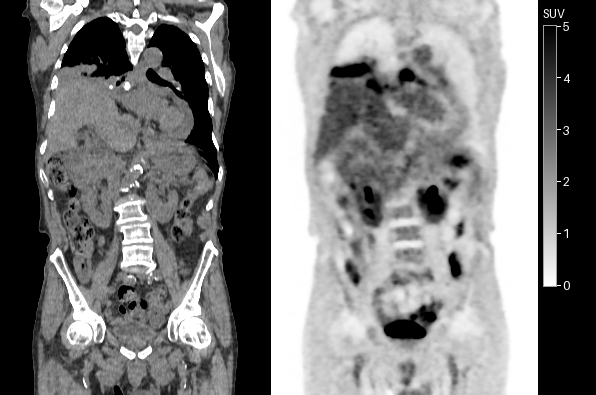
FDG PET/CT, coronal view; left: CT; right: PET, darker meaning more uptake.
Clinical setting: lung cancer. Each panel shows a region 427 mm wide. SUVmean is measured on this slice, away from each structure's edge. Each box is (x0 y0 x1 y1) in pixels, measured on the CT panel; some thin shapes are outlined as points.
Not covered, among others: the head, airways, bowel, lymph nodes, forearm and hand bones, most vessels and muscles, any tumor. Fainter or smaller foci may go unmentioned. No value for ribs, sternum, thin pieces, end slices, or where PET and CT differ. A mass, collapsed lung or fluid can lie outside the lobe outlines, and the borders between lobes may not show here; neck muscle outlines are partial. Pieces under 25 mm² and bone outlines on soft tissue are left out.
The plane lies in the middle of the trunk.
[{"structure": "left adrenal gland", "location": "(147 170 153 178)"}, {"structure": "urinary bladder", "location": "(112 321 155 340)", "uptake": "peak over SUV 5, where the scale ends"}, {"structure": "gallbladder", "location": "(79 133 81 138)"}, {"structure": "left kidney", "location": "(156 190 177 220) and (161 176 171 185)", "uptake": "over SUV 5, where the scale ends"}, {"structure": "right kidney", "location": "(81 186 105 224) and (101 193 106 206)", "uptake": "SUVmean about 3.9"}, {"structure": "liver", "location": "(45 84 136 159)", "uptake": "SUVmean about 3.5"}, {"structure": "left lower lobe", "location": "(185 107 218 176)", "uptake": "SUVmean about 1.0"}, {"structure": "right lower lobe", "location": "(107 53 131 74)"}, {"structure": "left upper lobe", "location": "(149 25 207 110)", "uptake": "SUVmean about 0.8"}, {"structure": "right upper lobe", "location": "(62 18 125 71)", "uptake": "SUVmean about 0.7"}, {"structure": "pancreas", "location": "(93 156 106 173)"}, {"structure": "spleen", "location": "(194 169 212 194)", "uptake": "SUVmean about 2.3"}, {"structure": "stomach", "location": "(152 144 195 176)", "uptake": "SUVmean about 3.1; within 1 cm of its outline or inside it: peak over SUV 5, where the scale ends"}, {"structure": "myocardium", "location": "(158 107 185 131)", "uptake": "SUVmean about 1.7"}, {"structure": "left atrium", "location": "(125 88 166 118)", "uptake": "SUVmean about 3.2"}, {"structure": "left ventricle", "location": "(161 112 172 122)"}, {"structure": "aorta", "location": "(121 153 144 190) and (144 47 162 67)", "uptake": "SUVmean about 3.1"}, {"structure": "left iliac artery", "location": "(150 270 160 280)"}, {"structure": "left external iliac artery", "location": "(166 300 171 306)"}, {"structure": "right iliac artery", "location": "(124 277 133 283) and (105 286 113 292)"}, {"structure": "left iliac vein", "location": "(137 272 148 278)"}, {"structure": "left external iliac vein", "location": "(164 304 169 311)"}, {"structure": "right iliac vein", "location": "(116 270 125 280) and (101 291 107 303)"}, {"structure": "inferior vena cava", "location": "(107 154 122 197) and (122 114 139 131)", "uptake": "SUVmean about 3.0"}, {"structure": "portal and splenic vein", "location": "(91 126 103 139)"}, {"structure": "pulmonary artery", "location": "(159 68 170 78)"}, {"structure": "left deep back muscles", "location": "(139 0 154 18)", "uptake": "SUVmean about 1.5"}, {"structure": "right deep back muscles", "location": "(115 0 131 15)", "uptake": "SUVmean about 1.4"}, {"structure": "left gluteus medius", "location": "(209 258 226 327)", "uptake": "SUVmean about 1.1"}, {"structure": "right gluteus medius", "location": "(40 269 57 329)", "uptake": "SUVmean about 1.0"}, {"structure": "left gluteus minimus", "location": "outline 204,277 207,279 207,304 217,329 214,329 202,310 201,284", "uptake": "SUVmean about 1.2"}, {"structure": "right gluteus minimus", "location": "(57 277 67 320)", "uptake": "SUVmean about 1.2"}, {"structure": "left iliopsoas", "location": "outline 153,221 173,253 179,283 182,283 192,275 199,260 195,278 177,306 172,303 169,290 159,271 155,254 155,241 152,234 and (190 351 199 362)", "uptake": "SUVmean about 1.0"}, {"structure": "right iliopsoas", "location": "outline 115,232 118,235 117,254 100,293 99,306 94,313 90,310 75,283 84,288 90,287 93,270 106,255 and (69 348 80 359)", "uptake": "SUVmean about 1.2"}, {"structure": "left ilium and acetabulum", "location": "outline 208,241 212,242 217,254 212,255 209,266 202,277 197,300 199,313 196,317 190,317 185,320 180,327 178,326 175,340 169,340 167,323 172,312 182,303 194,282 202,261 205,244", "uptake": "SUVmean about 1.2"}, {"structure": "left pubic bone", "location": "(137 346 151 359)"}, {"structure": "right ilium and acetabulum", "location": "outline 56,249 60,251 64,266 86,306 100,318 104,325 104,336 101,341 94,341 93,334 89,328 85,324 77,322 73,317 73,305 68,296 67,286 54,263 49,259", "uptake": "SUVmean about 1.3"}, {"structure": "right pubic bone", "location": "(120 348 133 359)"}, {"structure": "right clavicle", "location": "(75 0 87 6)"}, {"structure": "left femur", "location": "(178 318 210 348)", "uptake": "SUVmean about 0.6"}, {"structure": "right femur", "location": "(67 321 91 345)", "uptake": "SUVmean about 0.7"}, {"structure": "right humerus", "location": "(40 0 63 15)", "uptake": "SUVmean about 0.5"}, {"structure": "left scapula", "location": "outline 214,4 222,5 222,10 209,30 209,43 213,60 223,77 223,94 219,92 216,85 208,37 196,25 196,21 204,23 210,17", "uptake": "SUVmean about 0.8"}, {"structure": "right scapula", "location": "(49 2 81 31)", "uptake": "SUVmean about 1.1"}, {"structure": "vertebrae (parts of 8 levels)", "location": "(134 0 138 4) and (133 11 138 17) and (116 14 155 29) and (128 28 144 48) and (129 49 141 62) and (115 200 145 224) and (121 225 151 243) and (122 246 152 266)", "uptake": "SUVmean about 2.2"}, {"structure": "right ribs", "location": "(108 14 117 22) and (71 23 82 36) and (123 30 126 38) and (60 46 66 53) and (55 60 59 67) and (51 77 56 90) and (48 102 53 118) and (40 140 45 153) and (40 170 47 183) and (48 191 52 199)"}, {"structure": "left ribs", "location": "(163 16 177 22) and (146 32 151 36) and (190 33 199 43) and (202 54 207 64) and (205 72 210 85) and (208 98 212 115) and (211 135 218 150) and (218 167 221 180) and (206 200 211 210)"}]
On PET there is increased uptake at (152 186 171 213), in or next to the left kidney (peak over SUV 5, where the scale ends). On PET there is increased uptake at (93 186 101 201) and (93 209 101 217), in or next to the right kidney (highest among them: peak over SUV 5, where the scale ends).
Increased uptake in the chest, right of the midline, next to the right upper lobe covers (60 63 98 76) (peak over SUV 5, where the scale ends). There is a focus of increased uptake in the chest, near the midline, next to the right lower lobe (peak over SUV 5, where the scale ends), at (128 68 143 80).
There is also increased uptake at (178 255 188 275) and (154 312 163 320) (highest among them: peak over SUV 5, where the scale ends), outside the named organs. Uptake is also increased at (96 81 108 89) (peak over SUV 5, where the scale ends).